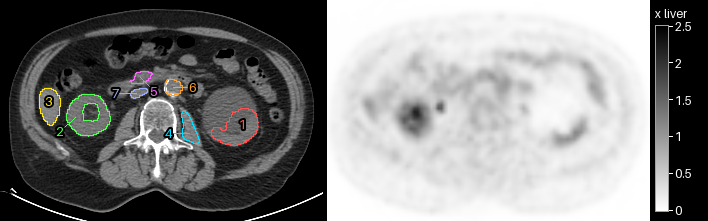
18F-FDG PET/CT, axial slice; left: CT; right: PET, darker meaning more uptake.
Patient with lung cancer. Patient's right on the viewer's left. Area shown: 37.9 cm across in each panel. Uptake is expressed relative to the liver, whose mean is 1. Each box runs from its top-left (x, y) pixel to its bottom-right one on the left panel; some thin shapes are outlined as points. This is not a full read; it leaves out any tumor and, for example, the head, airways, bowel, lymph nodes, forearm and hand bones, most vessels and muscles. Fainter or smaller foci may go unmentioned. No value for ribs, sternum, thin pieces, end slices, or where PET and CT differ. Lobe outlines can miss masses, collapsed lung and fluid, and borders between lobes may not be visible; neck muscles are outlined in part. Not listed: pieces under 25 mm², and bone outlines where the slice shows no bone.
Abdomen.
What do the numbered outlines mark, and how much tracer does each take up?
1: left kidney
2: right kidney, mean uptake 1.2 times the liver's
3: liver
4: left psoas, mean uptake 0.2 times the liver's
5: pancreas
6: aorta, mean uptake 0.9 times the liver's
7: inferior vena cava
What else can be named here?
Left deep back muscles: (163, 152) to (210, 188); mean uptake 0.3 times the liver's
Right deep back muscles: (102, 148) to (151, 186); mean uptake 0.3 times the liver's
Right psoas: (116, 110) to (133, 138); mean uptake 0.3 times the liver's
Vertebra: outline (152, 99) (164, 100) (171, 105) (175, 118) (175, 136) (192, 147) (180, 146) (172, 149) (162, 144) (158, 151) (157, 176) (154, 174) (156, 152) (151, 144) (142, 148) (134, 143) (124, 144) (140, 134) (141, 112); mean uptake 0.6 times the liver's
Right rib: (58, 146) to (66, 153)
On PET there is increased uptake at (86, 110) to (91, 116), in or next to the right kidney (peak uptake 2.2 times the liver's mean).